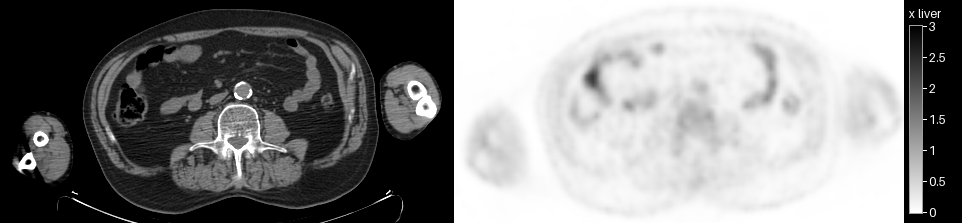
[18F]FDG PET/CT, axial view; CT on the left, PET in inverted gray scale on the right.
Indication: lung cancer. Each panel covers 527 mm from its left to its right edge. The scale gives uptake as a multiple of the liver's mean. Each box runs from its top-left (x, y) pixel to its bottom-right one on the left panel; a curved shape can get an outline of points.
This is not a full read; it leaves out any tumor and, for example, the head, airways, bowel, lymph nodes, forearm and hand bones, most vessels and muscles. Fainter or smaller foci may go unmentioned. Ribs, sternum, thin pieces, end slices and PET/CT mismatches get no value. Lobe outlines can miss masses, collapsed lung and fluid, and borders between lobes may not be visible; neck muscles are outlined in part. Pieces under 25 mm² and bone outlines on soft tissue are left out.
Abdominal level.
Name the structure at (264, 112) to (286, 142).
Left psoas muscle, about 0.4 x liver.
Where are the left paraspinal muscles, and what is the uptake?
At (245, 153) to (297, 189); about 0.3 x liver.
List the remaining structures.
Right paraspinal muscles: (176, 153) to (234, 190); about 0.3 x liver
Aorta: (234, 82) to (251, 98); about 0.6 x liver
IVC: (210, 93) to (224, 103)
Vertebra: outline (230, 105) (246, 105) (252, 108) (257, 115) (260, 139) (285, 151) (269, 148) (252, 153) (244, 149) (240, 153) (238, 175) (235, 153) (231, 148) (225, 150) (223, 158) (205, 146) (191, 150) (195, 144) (211, 142) (217, 138) (219, 116); about 0.8 x liver
Right psoas muscle: (192, 113) to (212, 140); about 0.4 x liver
There is also increased uptake at (135, 73) to (141, 84) (up to 2.3 x liver), outside the named organs.